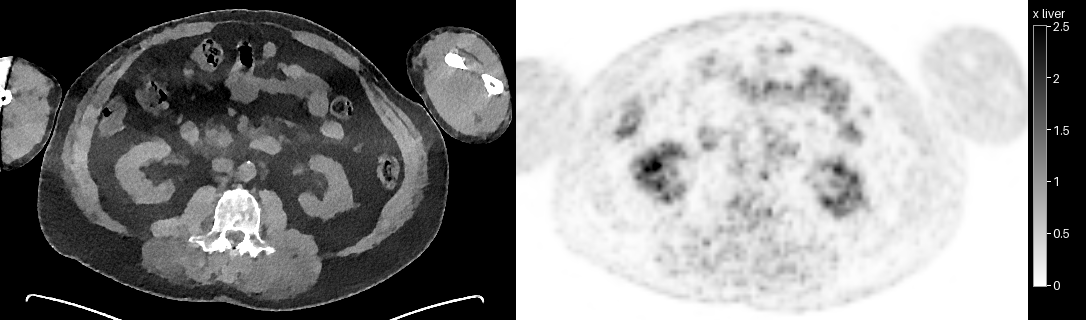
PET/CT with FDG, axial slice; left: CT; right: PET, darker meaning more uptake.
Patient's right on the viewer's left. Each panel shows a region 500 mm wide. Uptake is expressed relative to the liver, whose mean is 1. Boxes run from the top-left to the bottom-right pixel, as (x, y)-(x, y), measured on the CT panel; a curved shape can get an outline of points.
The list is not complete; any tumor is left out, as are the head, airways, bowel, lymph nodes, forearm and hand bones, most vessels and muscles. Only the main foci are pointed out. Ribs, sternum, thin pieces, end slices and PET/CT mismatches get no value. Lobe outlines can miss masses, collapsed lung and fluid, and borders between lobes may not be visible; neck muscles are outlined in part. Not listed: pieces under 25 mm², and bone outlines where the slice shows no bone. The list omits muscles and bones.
The slice passes through the abdomen.
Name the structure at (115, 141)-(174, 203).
Right kidney, mean uptake 1.4 times the liver's.
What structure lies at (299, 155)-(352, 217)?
Left kidney, mean uptake 1.2 times the liver's.
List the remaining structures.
Inferior vena cava: (212, 157)-(232, 171); mean uptake 0.7 times the liver's
Pancreas: (206, 126)-(232, 148); mean uptake 0.5 times the liver's
Aorta: (238, 161)-(255, 180); mean uptake 0.8 times the liver's
On PET there is increased uptake at (128, 158)-(145, 172), in or next to the right kidney (peak above 2.5 times the liver's mean, the top of the scale).